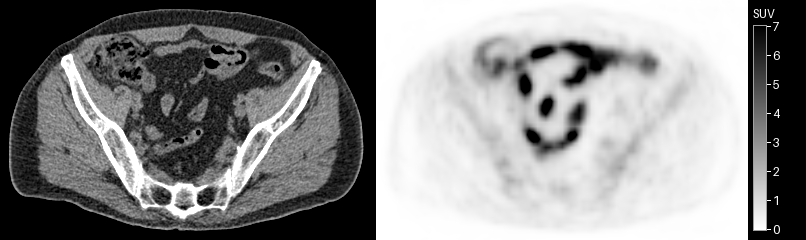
[18F]FDG PET/CT, transverse slice; CT on the left, PET in inverted gray scale on the right.
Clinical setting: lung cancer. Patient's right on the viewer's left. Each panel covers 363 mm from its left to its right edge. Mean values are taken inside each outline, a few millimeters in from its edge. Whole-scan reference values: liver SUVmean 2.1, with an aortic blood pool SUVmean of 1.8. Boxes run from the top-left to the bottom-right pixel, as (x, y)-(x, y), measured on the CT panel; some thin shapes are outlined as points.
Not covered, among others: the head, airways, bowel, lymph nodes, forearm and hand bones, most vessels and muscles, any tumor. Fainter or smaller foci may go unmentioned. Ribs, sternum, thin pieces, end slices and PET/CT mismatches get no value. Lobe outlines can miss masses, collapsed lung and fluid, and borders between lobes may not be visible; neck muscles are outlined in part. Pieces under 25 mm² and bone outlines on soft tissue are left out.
The slice passes through the pelvis.
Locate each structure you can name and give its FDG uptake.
Structures:
Left iliac artery: (238, 95)-(243, 101)
Right iliac artery: (134, 93)-(140, 100)
Left iliac vein: (235, 104)-(245, 117)
Right iliac vein: (132, 99)-(142, 111)
Left gluteus maximus: outline (323, 156) (330, 158) (331, 168) (319, 185) (269, 201) (243, 214) (232, 212) (238, 199) (267, 179); SUVmean about 0.5
Right gluteus maximus: outline (40, 147) (68, 156) (84, 169) (128, 193) (139, 211) (129, 214) (47, 177) (38, 157); SUVmean about 0.4
Left gluteus medius: outline (328, 85) (333, 85) (336, 92) (336, 134) (330, 145) (273, 171) (266, 171) (266, 162) (317, 109); SUVmean about 0.6
Right gluteus medius: outline (46, 79) (51, 79) (56, 85) (60, 104) (71, 123) (105, 156) (108, 165) (102, 168) (89, 165) (68, 149) (47, 145) (41, 138) (38, 107) (41, 85); SUVmean about 0.5
Left gluteus minimus: outline (320, 75) (327, 79) (328, 84) (316, 109) (291, 134) (280, 137) (280, 133) (303, 111) (312, 84); SUVmean about 0.8
Right gluteus minimus: outline (58, 72) (65, 76) (69, 95) (96, 135) (94, 140) (84, 134) (67, 111) (55, 78); SUVmean about 0.8
Left iliopsoas: (243, 67)-(305, 123); SUVmean about 0.8
Right iliopsoas: (81, 70)-(133, 120); SUVmean about 0.9
Left ilium: outline (313, 60) (320, 63) (320, 73) (313, 81) (306, 105) (274, 138) (246, 183) (237, 194) (233, 194) (231, 170) (238, 156) (238, 147) (242, 146) (251, 130) (281, 110) (304, 79); SUVmean about 1.6
Right ilium: outline (67, 54) (71, 55) (75, 71) (92, 102) (120, 127) (134, 150) (137, 160) (134, 189) (127, 189) (119, 179) (98, 134) (79, 113) (69, 78) (61, 65); SUVmean about 1.4
Sacrum: outline (139, 164) (147, 177) (164, 186) (172, 187) (178, 183) (206, 186) (195, 195) (195, 202) (202, 207) (209, 206) (216, 199) (219, 189) (215, 183) (229, 170) (232, 196) (224, 209) (213, 206) (184, 217) (175, 216) (163, 206) (144, 208) (136, 197); SUVmean about 1.1
There is increased uptake outside the named organs at (137, 59)-(155, 96), (117, 59)-(130, 74) and (265, 57)-(278, 67) (highest among them: peak over SUV 7, where the scale ends). Uptake is also increased at (151, 42)-(244, 86), (148, 103)-(208, 153) and (163, 96)-(177, 117) (highest among them: peak over SUV 7, where the scale ends).